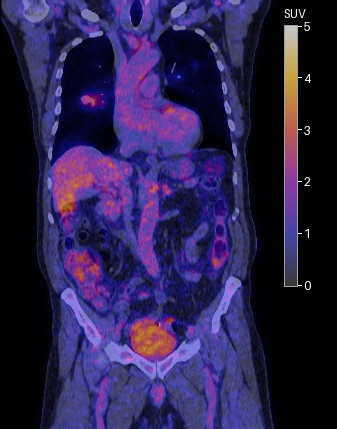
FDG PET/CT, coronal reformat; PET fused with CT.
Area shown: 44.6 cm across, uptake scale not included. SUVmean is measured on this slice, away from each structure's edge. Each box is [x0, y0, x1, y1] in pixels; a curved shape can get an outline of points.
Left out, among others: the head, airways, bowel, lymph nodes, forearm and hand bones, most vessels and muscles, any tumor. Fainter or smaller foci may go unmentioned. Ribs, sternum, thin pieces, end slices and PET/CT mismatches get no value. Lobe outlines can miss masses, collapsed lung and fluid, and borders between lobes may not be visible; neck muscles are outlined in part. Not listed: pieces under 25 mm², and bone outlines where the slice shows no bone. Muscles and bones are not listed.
The plane lies in the middle of the trunk.
Anatomy and uptake:
- Left adrenal gland: [162, 184, 172, 196]
- Urinary bladder: [131, 328, 175, 359]; peak SUV 3.9 in this picture
- Liver: [51, 146, 118, 211] and [127, 167, 131, 175]; SUVmean 2.2
- Left lower lobe: [199, 116, 233, 158]; SUVmean 0.1
- Right lower lobe: [51, 116, 116, 164]; SUVmean 0.4
- Right middle lobe: [60, 94, 113, 128]; SUVmean 0.4
- Left upper lobe: [159, 30, 225, 123]; SUVmean 0.3
- Right upper lobe: [62, 36, 113, 100]; SUVmean 0.3
- Pancreas: [108, 200, 119, 218] and [184, 180, 196, 188]; SUVmean 1.6
- Stomach: [161, 157, 193, 177]; SUVmean 1.3
- Left thyroid lobe: [135, 4, 152, 33]; SUVmean 1.1
- Right thyroid lobe: [120, 2, 134, 31]; SUVmean 0.9
- Myocardium: outline 173,105 184,105 196,112 200,126 199,138 195,145 187,153 178,154 177,156 169,156 162,153 156,147 154,141 156,139 168,150 180,150 192,140 194,124 188,113 176,110 164,115 164,112; SUVmean 1.2
- Right atrium: [112, 107, 149, 149]; SUVmean 1.2
- Left ventricle: [151, 111, 193, 149]; SUVmean 1.6
- Aorta: [138, 184, 158, 276] and [125, 49, 160, 89] and [132, 107, 146, 123]; SUVmean 1.7
- Left iliac artery: [188, 324, 193, 331]
- Right iliac artery: [115, 322, 121, 329] and [139, 294, 146, 297]
- Left external iliac or femoral vein: [185, 328, 193, 338]
- Right iliac or femoral vein: [115, 330, 119, 340]
- Inferior vena cava: outline 120,161 124,161 128,165 126,170 128,186 130,187 130,214 128,215 128,220 130,221 131,235 139,253 140,258 138,259 132,256 131,247 129,246 129,234 123,222 119,189 115,186 117,165 and [119, 142, 135, 158]; SUVmean 1.4
- Portal and splenic vein: [178, 184, 183, 188] and [105, 184, 109, 186]
- Pulmonary artery: [138, 75, 158, 96]; SUVmean 1.5